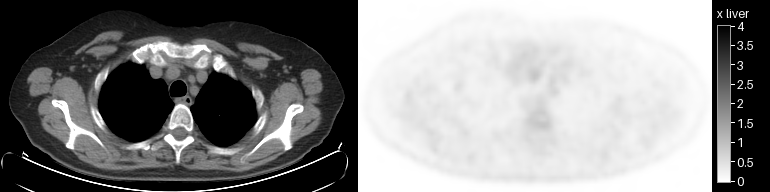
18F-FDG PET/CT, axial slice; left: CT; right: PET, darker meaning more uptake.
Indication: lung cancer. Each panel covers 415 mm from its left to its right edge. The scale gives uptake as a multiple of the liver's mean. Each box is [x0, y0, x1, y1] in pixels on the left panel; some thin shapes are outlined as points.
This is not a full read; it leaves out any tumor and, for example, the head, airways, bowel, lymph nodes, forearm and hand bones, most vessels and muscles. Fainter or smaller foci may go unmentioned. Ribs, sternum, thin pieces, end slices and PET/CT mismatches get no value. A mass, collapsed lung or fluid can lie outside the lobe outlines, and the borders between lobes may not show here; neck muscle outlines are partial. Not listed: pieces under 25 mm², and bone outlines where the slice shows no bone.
Thoracic level.
[{"structure": "upper lobe of the left lung", "location": "[191, 73, 255, 145]", "uptake": "about 0.3 x liver"}, {"structure": "upper lobe of the right lung", "location": "[100, 63, 173, 140]", "uptake": "about 0.3 x liver"}, {"structure": "left paraspinal muscles", "location": "[182, 145, 207, 163]", "uptake": "about 0.4 x liver"}, {"structure": "right paraspinal muscles", "location": "[145, 144, 173, 162]", "uptake": "about 0.3 x liver"}, {"structure": "left clavicle", "location": "[194, 54, 209, 67]"}, {"structure": "right clavicle", "location": "[151, 52, 164, 64]"}, {"structure": "left scapula", "location": "outline 292,104 301,105 302,110 291,119 290,147 286,148 277,137 267,139 256,147 282,123 288,107", "uptake": "about 0.3 x liver"}, {"structure": "right scapula", "location": "outline 54,100 63,100 68,106 71,119 92,133 99,142 90,135 81,133 75,137 73,146 68,147 69,130 65,116 63,111 53,104"}, {"structure": "sternum", "location": "[156, 42, 202, 58]"}, {"structure": "vertebra", "location": "[169, 105, 192, 130] and outline 165,137 173,138 176,141 182,141 190,137 193,140 181,149 177,162 176,152 165,140", "uptake": "about 0.8 x liver"}, {"structure": "right ribs", "location": "[133, 57, 141, 63] and [95, 70, 106, 90] and [93, 110, 104, 129] and [133, 129, 166, 149]"}, {"structure": "left ribs", "location": "[253, 90, 262, 106] and [255, 116, 264, 132] and [209, 147, 235, 153]"}]